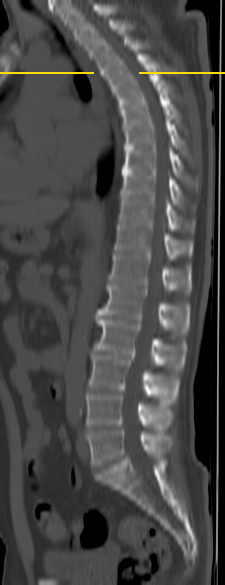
Sagittal CT along the spine; the yellow line, broken over the vertebra, marks the level of the next picture.
The line runs through the body of T4.
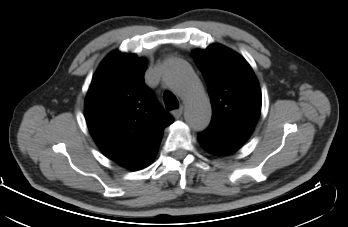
CT, axial slice, soft-tissue window.
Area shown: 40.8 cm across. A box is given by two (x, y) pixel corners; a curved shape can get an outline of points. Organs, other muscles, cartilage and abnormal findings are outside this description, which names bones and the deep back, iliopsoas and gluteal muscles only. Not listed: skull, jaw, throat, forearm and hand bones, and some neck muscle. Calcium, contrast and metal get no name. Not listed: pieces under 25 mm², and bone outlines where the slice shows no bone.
| Structure | Location |
|---|---|
| part of T3 | (173, 122)-(185, 127) |
| T4 | (165, 126)-(192, 151) and (174, 158)-(192, 187) |
| part of T5 | outline (168, 157) (177, 162) (173, 164) (173, 168) (158, 177) (152, 177) and (197, 163)-(208, 169) and (184, 155)-(192, 161) |
| left rib 1 | (204, 37)-(212, 46) |
| left rib 2 | (242, 51)-(255, 68) |
| left rib 3 | (262, 88)-(267, 117) |
| left rib 4 | (238, 139)-(256, 158) |
| right rib 2 | (83, 73)-(90, 93) |
| right rib 3 | (77, 113)-(86, 133) |
| right rib 4 | (93, 150)-(109, 167) |
| right rib 5 | outline (161, 155) (161, 162) (148, 177) (126, 178) (130, 173) (138, 172) (151, 166) |
| sternum | (139, 28)-(189, 48) |
| left scapula | outline (287, 123) (295, 124) (296, 129) (285, 136) (281, 148) (264, 162) (262, 172) (265, 178) (257, 180) (244, 173) (232, 179) (231, 175) (235, 170) (257, 166) (280, 146) (284, 125) |
| right scapula | outline (60, 143) (65, 145) (71, 162) (78, 169) (94, 174) (107, 186) (120, 188) (123, 192) (116, 195) (104, 194) (104, 187) (96, 177) (79, 172) (72, 167) (63, 153) (53, 149) (53, 146) |
| left paraspinal muscles | (187, 165)-(210, 183) |
| right paraspinal muscles | (154, 171)-(178, 189) |